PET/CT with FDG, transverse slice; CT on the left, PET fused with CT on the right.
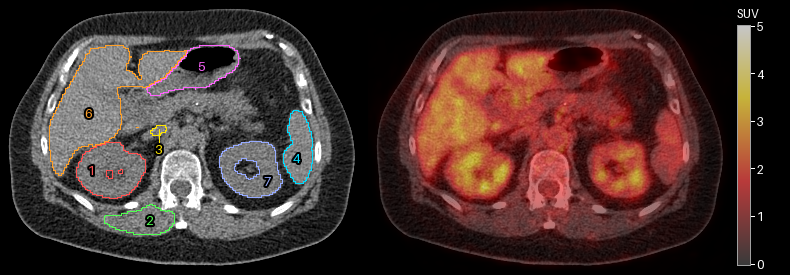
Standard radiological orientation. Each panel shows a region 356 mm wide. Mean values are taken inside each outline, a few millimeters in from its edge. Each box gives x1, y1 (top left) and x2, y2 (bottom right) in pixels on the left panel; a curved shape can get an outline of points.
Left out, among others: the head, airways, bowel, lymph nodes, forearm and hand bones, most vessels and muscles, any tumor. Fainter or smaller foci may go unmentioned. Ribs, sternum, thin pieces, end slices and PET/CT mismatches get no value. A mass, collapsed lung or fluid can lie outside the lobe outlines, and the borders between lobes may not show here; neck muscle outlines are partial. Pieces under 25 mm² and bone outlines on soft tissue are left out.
Abdominal level.
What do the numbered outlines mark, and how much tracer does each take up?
1: right kidney, SUVmean 2.7, similar to the liver
2: right deep back muscles, SUVmean 0.7
3: inferior vena cava
4: spleen, SUVmean 1.5, below the liver
5: stomach, SUVmean 1.0, below the liver
6: liver, SUVmean 2.5
7: left kidney, SUVmean 2.3, similar to the liver
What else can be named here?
Left adrenal gland: x1=210 y1=125 x2=228 y2=130
Pancreas: x1=142 y1=90 x2=261 y2=130; SUVmean 1.4, below the liver
Aorta: x1=178 y1=125 x2=200 y2=146; SUVmean 1.7, below the liver
Portal and splenic vein: x1=190 y1=107 x2=201 y2=112
Left deep back muscles: x1=190 y1=202 x2=257 y2=237; SUVmean 0.6
Right psoas: x1=152 y1=173 x2=157 y2=186
Vertebrae (parts of two levels): x1=158 y1=150 x2=205 y2=209 and x1=176 y1=221 x2=185 y2=227; SUVmean 1.7
Right ribs: x1=49 y1=94 x2=55 y2=110 and x1=41 y1=136 x2=46 y2=152 and x1=73 y1=193 x2=91 y2=209 and x1=124 y1=202 x2=137 y2=207
Left ribs: x1=299 y1=74 x2=305 y2=86 and x1=301 y1=99 x2=311 y2=112 and x1=315 y1=141 x2=320 y2=160 and x1=272 y1=201 x2=292 y2=215 and x1=226 y1=205 x2=238 y2=212